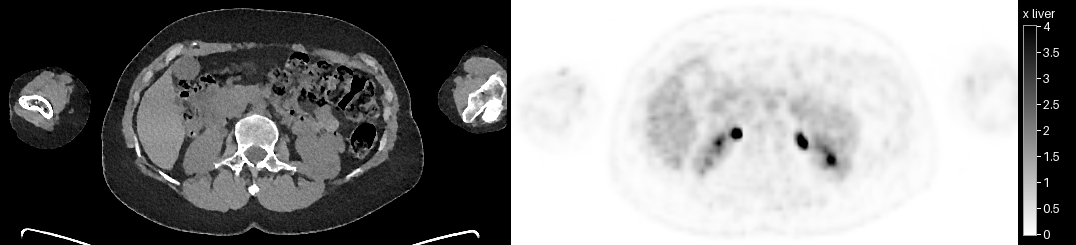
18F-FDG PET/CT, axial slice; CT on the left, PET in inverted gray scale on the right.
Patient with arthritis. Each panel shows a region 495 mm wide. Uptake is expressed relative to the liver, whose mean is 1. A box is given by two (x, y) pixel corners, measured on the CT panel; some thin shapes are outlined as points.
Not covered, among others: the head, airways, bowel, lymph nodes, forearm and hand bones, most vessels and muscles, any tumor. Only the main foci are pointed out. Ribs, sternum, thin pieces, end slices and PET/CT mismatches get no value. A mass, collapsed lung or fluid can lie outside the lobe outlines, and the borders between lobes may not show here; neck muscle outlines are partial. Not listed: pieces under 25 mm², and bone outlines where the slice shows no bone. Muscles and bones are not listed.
Abdomen.
Outlined structures:
Gallbladder: (173, 60)-(198, 78); mean uptake 0.6 times the liver's
Left kidney: (296, 136)-(339, 177); mean uptake 1.9 times the liver's
Right kidney: (184, 132)-(221, 172); mean uptake 1.7 times the liver's
Liver: (138, 72)-(183, 169); here 1.0 times the whole liver's mean
Pancreas: (214, 87)-(244, 106); mean uptake 0.9 times the liver's
Aorta: (253, 99)-(266, 112)
Inferior vena cava: (225, 101)-(246, 117)
Increased uptake in or close to the left kidney lies at (284, 132)-(297, 149) and (306, 145)-(326, 166); highest among them: peak above 4 times the liver's mean, the top of the scale. Increased uptake in or close to the right kidney lies at (202, 134)-(214, 152) and (218, 127)-(231, 139); highest among them: peak above 4 times the liver's mean, the top of the scale.